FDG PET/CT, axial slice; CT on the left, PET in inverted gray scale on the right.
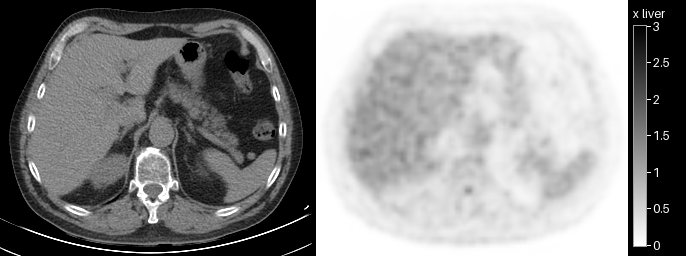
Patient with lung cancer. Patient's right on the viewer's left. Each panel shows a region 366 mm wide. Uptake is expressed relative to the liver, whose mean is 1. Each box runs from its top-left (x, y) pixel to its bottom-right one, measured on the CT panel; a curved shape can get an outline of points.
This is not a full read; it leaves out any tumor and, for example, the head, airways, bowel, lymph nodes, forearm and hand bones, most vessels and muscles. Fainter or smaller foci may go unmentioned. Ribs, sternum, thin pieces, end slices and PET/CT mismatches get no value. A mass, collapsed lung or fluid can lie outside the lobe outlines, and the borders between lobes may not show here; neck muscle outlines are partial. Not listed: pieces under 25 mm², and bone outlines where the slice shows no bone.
Abdomen.
Outlined structures:
Left adrenal gland: (185, 130) to (195, 143)
Right adrenal gland: (116, 126) to (131, 140)
Right kidney: (91, 155) to (124, 186)
Liver: (32, 34) to (186, 195); mean uptake on this slice 1.0 times the whole liver's mean
Pancreas: outline (212, 109) (223, 116) (225, 129) (236, 137) (234, 149) (241, 153) (240, 161) (220, 145) (220, 137) (205, 124) and (169, 83) to (200, 109)
Spleen: (205, 148) to (275, 202); mean uptake 0.8 times the liver's
Stomach: (174, 41) to (206, 88) and (191, 105) to (197, 116); mean uptake 0.7 times the liver's
Aorta: (148, 119) to (173, 146); mean uptake 0.8 times the liver's
Inferior vena cava: (120, 114) to (138, 127)
Portal and splenic vein: (198, 128) to (220, 143)
Left deep back muscles: (159, 203) to (212, 230); mean uptake 0.4 times the liver's
Right deep back muscles: (91, 202) to (145, 230); mean uptake 0.4 times the liver's
Vertebrae (parts of two levels): (136, 148) to (171, 198) and (142, 199) to (159, 222); mean uptake 0.7 times the liver's
Right ribs: (50, 54) to (59, 68) and (37, 84) to (44, 98) and (28, 116) to (33, 131) and (29, 162) to (40, 181) and (127, 181) to (135, 192) and (65, 205) to (88, 215)
Left ribs: (262, 59) to (270, 67) and (273, 87) to (279, 101) and (280, 123) to (285, 136) and (267, 168) to (279, 186) and (172, 181) to (177, 189) and (216, 207) to (238, 215)